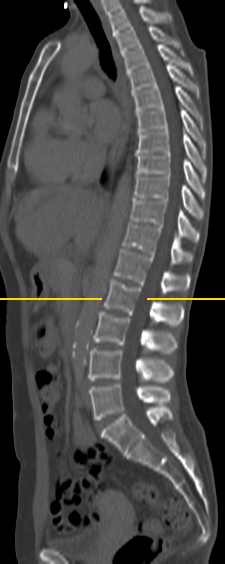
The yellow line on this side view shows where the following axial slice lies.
The line crosses the L2 vertebral body.
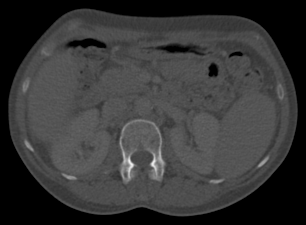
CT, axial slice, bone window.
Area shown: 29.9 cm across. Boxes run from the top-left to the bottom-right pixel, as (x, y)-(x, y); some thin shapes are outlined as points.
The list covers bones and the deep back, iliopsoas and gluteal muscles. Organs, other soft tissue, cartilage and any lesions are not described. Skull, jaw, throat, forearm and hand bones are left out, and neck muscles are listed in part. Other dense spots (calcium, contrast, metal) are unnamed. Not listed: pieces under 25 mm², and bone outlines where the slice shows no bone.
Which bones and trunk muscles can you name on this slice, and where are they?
[{"structure": "part of L1", "location": "(150, 170)-(155, 177)"}, {"structure": "L2 vertebra", "location": "(119, 120)-(166, 182)"}, {"structure": "left 10th rib", "location": "(277, 83)-(283, 99)"}, {"structure": "left 11th rib", "location": "(257, 155)-(269, 166)"}, {"structure": "left 12th rib", "location": "(210, 178)-(223, 182)"}, {"structure": "right 10th rib", "location": "(23, 78)-(29, 91)"}, {"structure": "right 11th rib", "location": "(25, 140)-(33, 151)"}, {"structure": "right 12th rib", "location": "(62, 174)-(75, 179)"}, {"structure": "left deep back muscles", "location": "(150, 172)-(210, 205)"}, {"structure": "right deep back muscles", "location": "(76, 178)-(138, 203)"}, {"structure": "left psoas", "location": "(165, 132)-(173, 157)"}, {"structure": "right psoas", "location": "(108, 138)-(118, 163)"}]